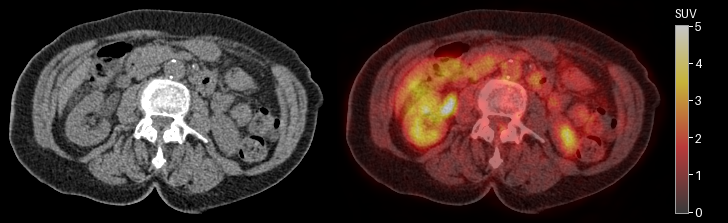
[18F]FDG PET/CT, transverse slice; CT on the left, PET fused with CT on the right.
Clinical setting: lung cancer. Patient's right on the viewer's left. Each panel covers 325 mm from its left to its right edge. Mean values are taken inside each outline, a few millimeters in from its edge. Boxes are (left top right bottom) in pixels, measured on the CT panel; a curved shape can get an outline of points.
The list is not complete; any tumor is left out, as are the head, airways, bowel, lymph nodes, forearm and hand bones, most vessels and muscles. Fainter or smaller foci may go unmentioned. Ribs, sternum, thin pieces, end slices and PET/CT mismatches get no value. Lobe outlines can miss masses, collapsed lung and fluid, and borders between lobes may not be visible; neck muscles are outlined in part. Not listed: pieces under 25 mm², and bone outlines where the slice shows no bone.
Abdomen.
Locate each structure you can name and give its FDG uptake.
Outlined structures:
- Left kidney: (212 115 239 154); SUVmean 2.6
- Right kidney: (64 92 110 145); SUVmean 3.2
- Liver: outline 88,58 90,66 87,74 60,110 60,87; SUVmean 2.5
- Pancreas: (138 46 167 59)
- Stomach: (194 43 219 59); SUVmean 0.8
- Aorta: (165 60 185 79); SUVmean 2.1
- Inferior vena cava: (135 66 156 77)
- Left deep back muscles: (168 143 219 188); SUVmean 0.8
- Right deep back muscles: (92 140 150 180); SUVmean 0.8
- Left psoas: (192 95 210 131); SUVmean 0.8
- Right psoas: (118 87 136 122); SUVmean 1.4
- Vertebrae (parts of two levels): (134 80 207 142) and (145 126 156 140) and (165 129 174 140) and (152 149 164 167); SUVmean 1.4
Increased uptake in or close to the right kidney lies at (86 106 92 113) and (103 98 117 114); highest among them: peak above SUV 5, the top of the scale.